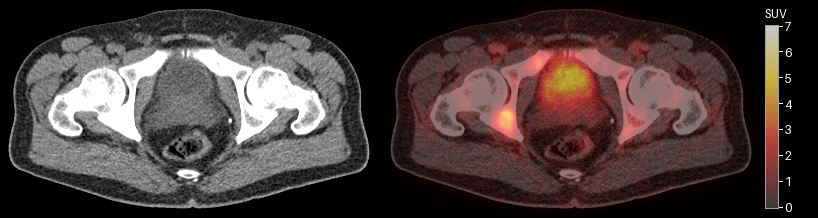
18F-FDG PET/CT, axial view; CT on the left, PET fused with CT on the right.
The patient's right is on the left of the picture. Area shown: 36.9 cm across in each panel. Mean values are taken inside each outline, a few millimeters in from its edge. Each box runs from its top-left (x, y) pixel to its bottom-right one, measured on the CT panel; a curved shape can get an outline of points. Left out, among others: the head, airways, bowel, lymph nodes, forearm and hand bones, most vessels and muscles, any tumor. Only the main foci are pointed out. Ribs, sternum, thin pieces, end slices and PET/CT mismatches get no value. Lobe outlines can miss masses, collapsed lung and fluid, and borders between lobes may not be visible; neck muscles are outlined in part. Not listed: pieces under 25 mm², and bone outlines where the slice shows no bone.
Pelvis.
Structures:
- Urinary bladder: (159, 59) to (211, 96); peak SUV 5.2 in this picture
- Left femoral artery: (259, 42) to (266, 49)
- Right femoral artery: (107, 43) to (115, 52)
- Left femoral vein: (245, 43) to (257, 53)
- Right femoral vein: (116, 45) to (124, 53)
- Left gluteus maximus: (205, 127) to (344, 190); SUVmean 0.5
- Right gluteus maximus: (34, 133) to (167, 192); SUVmean 0.5
- Right gluteus medius: (34, 97) to (46, 118)
- Left iliopsoas: (267, 43) to (295, 76); SUVmean 0.6
- Right iliopsoas: (77, 47) to (107, 64); SUVmean 0.6
- Left hip bone: outline (191, 49) (213, 49) (235, 64) (250, 67) (251, 74) (244, 85) (247, 97) (274, 110) (276, 117) (262, 131) (237, 143) (235, 138) (242, 129) (242, 110) (234, 81) (227, 75) (215, 74) (189, 57); SUVmean 1.4
- Right hip bone around the acetabulum: outline (157, 50) (167, 50) (170, 55) (155, 72) (140, 78) (136, 84) (133, 124) (139, 136) (137, 141) (102, 123) (99, 115) (128, 98) (128, 85) (119, 70) (144, 61); SUVmean 2.4
- Coccyx or lowest sacrum: (177, 170) to (198, 178)
- Left femur: (247, 66) to (324, 133); SUVmean 0.6
- Right femur: (48, 67) to (124, 135); SUVmean 0.7